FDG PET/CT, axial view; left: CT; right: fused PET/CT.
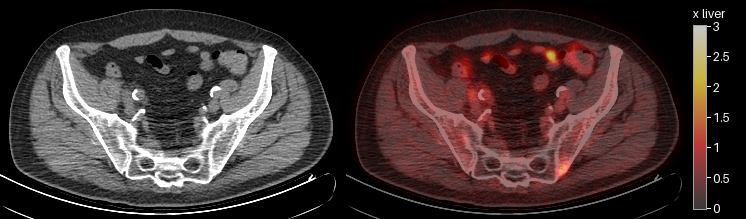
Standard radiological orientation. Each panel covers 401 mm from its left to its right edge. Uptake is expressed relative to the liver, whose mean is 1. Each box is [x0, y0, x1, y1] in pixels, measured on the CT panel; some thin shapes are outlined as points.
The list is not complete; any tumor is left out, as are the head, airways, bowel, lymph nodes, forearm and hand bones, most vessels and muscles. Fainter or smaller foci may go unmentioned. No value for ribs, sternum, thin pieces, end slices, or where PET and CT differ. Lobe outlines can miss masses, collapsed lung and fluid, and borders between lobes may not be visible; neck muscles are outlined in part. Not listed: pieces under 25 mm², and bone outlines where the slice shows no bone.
The slice passes through the pelvis.
Anatomy and uptake:
Left iliac artery: [210, 87, 217, 97]
Right iliac artery: [132, 90, 142, 99]
Left iliac vein: [208, 99, 218, 111]
Right iliac vein: [124, 97, 133, 110]
Left deep back muscles: [185, 185, 195, 191]
Right deep back muscles: [138, 179, 159, 191]
Left gluteus maximus: outline 297,134 303,134 306,143 295,159 269,172 226,187 214,187 220,178 244,162; mean uptake 0.3 times the liver's
Right gluteus maximus: [35, 139, 126, 190]; mean uptake 0.3 times the liver's
Left gluteus medius: outline 291,69 300,77 307,95 307,117 304,125 270,145 243,154 242,150 262,128 288,106 291,100 288,72; mean uptake 0.3 times the liver's
Right gluteus medius: outline 41,74 45,77 50,108 61,120 96,142 99,147 96,152 87,153 60,141 39,137 35,133 31,120 31,98 34,82; mean uptake 0.4 times the liver's
Left gluteus minimus: outline 276,59 281,60 287,69 285,100 268,119 253,127 253,122 274,94 272,68; mean uptake 0.3 times the liver's
Right gluteus minimus: outline 54,63 58,68 60,92 67,104 86,122 88,131 79,128 54,105 49,83 49,70; mean uptake 0.4 times the liver's
Left iliopsoas: [216, 55, 265, 113]; mean uptake 0.3 times the liver's
Right iliopsoas: [72, 64, 122, 110]; mean uptake 0.4 times the liver's
Left ilium: outline 264,46 276,51 271,69 270,98 247,126 220,171 214,174 211,149 221,124 220,119 242,109 256,95 264,69; mean uptake 0.6 times the liver's
Right ilium: outline 61,46 68,47 68,65 79,95 94,108 112,115 112,122 127,153 123,170 115,167 90,123 67,103 63,94 62,69 56,55 56,50; mean uptake 0.6 times the liver's
Sacrum: outline 114,117 134,129 134,142 139,148 154,155 161,153 165,157 179,159 188,156 201,145 207,124 220,120 210,149 213,174 210,180 206,183 185,180 180,186 161,186 148,176 135,179 127,177 125,168 128,153 120,130 113,122; mean uptake 0.3 times the liver's